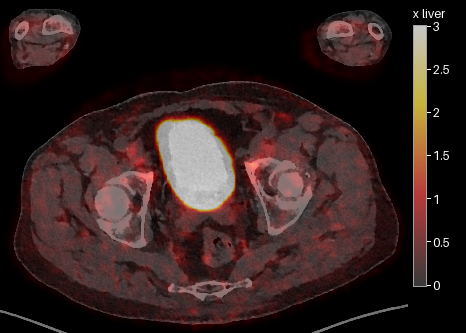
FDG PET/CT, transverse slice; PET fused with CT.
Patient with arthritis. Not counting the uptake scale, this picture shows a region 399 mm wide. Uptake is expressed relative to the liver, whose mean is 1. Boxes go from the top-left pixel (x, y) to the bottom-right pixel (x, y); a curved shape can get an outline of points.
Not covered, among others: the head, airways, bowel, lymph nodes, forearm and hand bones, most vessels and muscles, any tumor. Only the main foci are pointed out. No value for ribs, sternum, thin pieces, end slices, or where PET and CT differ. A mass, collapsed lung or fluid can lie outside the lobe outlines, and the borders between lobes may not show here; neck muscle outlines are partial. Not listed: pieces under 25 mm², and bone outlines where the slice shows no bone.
The slice passes through the pelvis.
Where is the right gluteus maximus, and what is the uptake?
At (44, 245) to (167, 304); mean uptake 0.2 times the liver's.
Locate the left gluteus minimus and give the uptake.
At (302, 146) to (332, 221); mean uptake 0.2 times the liver's.
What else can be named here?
Right external iliac or femoral vein: (128, 145) to (143, 162)
Right external iliac or femoral artery: (114, 139) to (127, 152)
Right gluteus medius: (31, 173) to (103, 253); mean uptake 0.3 times the liver's
Right iliopsoas: (82, 146) to (121, 173); mean uptake 0.3 times the liver's
Right gluteus minimus: outline (71, 182) (76, 183) (76, 192) (84, 209) (110, 241) (94, 235) (68, 209) (65, 191); mean uptake 0.3 times the liver's
Left femur: (274, 172) to (305, 198)
Urinary bladder: (169, 121) to (227, 191); peak over 3 x liver, where the scale ends
Left gluteus maximus: outline (362, 225) (369, 225) (369, 241) (338, 266) (269, 298) (254, 295) (256, 283) (291, 254); mean uptake 0.3 times the liver's
Left ilium and acetabulum: (245, 157) to (312, 235); mean uptake 0.3 times the liver's
Right femur: (92, 184) to (131, 221); mean uptake 0.2 times the liver's
Left iliopsoas: (265, 126) to (309, 158); mean uptake 0.3 times the liver's
Left gluteus medius: (294, 148) to (366, 241); mean uptake 0.3 times the liver's
Right ilium and acetabulum: (94, 171) to (152, 247); mean uptake 0.3 times the liver's
Sacrum: (168, 279) to (252, 299); mean uptake 0.3 times the liver's
Left external iliac or femoral artery: (262, 125) to (277, 139)
Left external iliac or femoral vein: (248, 136) to (264, 158); mean uptake 0.3 times the liver's
On PET there is increased uptake at (157, 119) to (234, 210), in or next to the urinary bladder (peak over 3 x liver, where the scale ends). The bladder's uptake reaches beyond its CT outline.